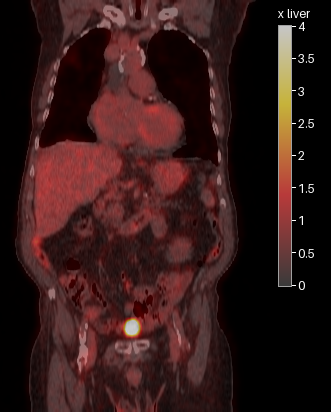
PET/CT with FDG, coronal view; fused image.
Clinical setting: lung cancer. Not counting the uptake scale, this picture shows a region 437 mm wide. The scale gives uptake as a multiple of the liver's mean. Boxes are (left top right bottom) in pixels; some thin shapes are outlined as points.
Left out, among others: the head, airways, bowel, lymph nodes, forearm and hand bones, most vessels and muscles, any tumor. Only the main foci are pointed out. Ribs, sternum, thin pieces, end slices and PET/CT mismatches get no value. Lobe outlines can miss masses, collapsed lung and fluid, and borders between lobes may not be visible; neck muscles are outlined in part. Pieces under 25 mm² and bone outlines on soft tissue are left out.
The plane lies in the middle of the trunk.
Anatomy and uptake:
- Urinary bladder: (124 325 137 336); peak over 4 x liver, where the scale ends
- Left kidney: (165 237 191 261)
- Liver: (34 140 121 236); mean uptake on this slice 1.0 times the whole liver's mean
- Left lower lobe: (173 144 216 164)
- Right lower lobe: (40 137 66 146) and (70 137 75 139)
- Right middle lobe: (42 81 96 139); mean uptake 0.2 times the liver's
- Left upper lobe: (149 31 216 149); mean uptake 0.2 times the liver's
- Right upper lobe: (56 28 109 86); mean uptake 0.2 times the liver's
- Pancreas: (102 203 122 227) and (151 197 180 208); mean uptake 0.6 times the liver's
- Spleen: (201 187 214 208); mean uptake 0.5 times the liver's
- Stomach: (149 159 184 193); mean uptake 0.9 times the liver's
- Left thyroid lobe: (133 19 145 27)
- Right thyroid lobe: (130 22 133 27)
- Myocardium: outline 149,103 172,103 182,115 183,133 180,143 175,149 146,149 140,143 134,125 140,128 142,133 151,140 152,144 170,144 173,137 176,136 176,119 170,109 152,108 149,111 148,108 145,108; mean uptake 0.7 times the liver's
- Right atrium: (89 94 133 146); mean uptake 0.8 times the liver's
- Left ventricle: (134 109 175 143); mean uptake 0.9 times the liver's
- Right ventricle: (130 134 141 146)
- Aorta: (120 47 141 71) and (116 84 137 111); mean uptake 0.7 times the liver's
- Left external iliac or femoral artery: (173 312 184 345)
- Right external iliac or femoral artery: (79 318 87 361)
- Left femoral vein: (168 328 178 352)
- Right femoral vein: (87 331 95 361)
- Inferior vena cava: (102 140 115 155)
- Portal and splenic vein: (147 197 151 199)
- Pulmonary artery: (128 72 153 96); mean uptake 0.8 times the liver's
- Left iliopsoas: (191 297 202 324)
- Right iliopsoas: (58 306 74 342)
- Left pubic bone near the pubic tubercle: (133 340 148 352)
- Right pubic bone near the pubic tubercle: (115 343 131 352); mean uptake 0.5 times the liver's
- Right ilium: (49 290 53 299)
- Left clavicle: (160 9 176 18) and (152 22 153 27)
- Right clavicle: (104 6 123 24); mean uptake 0.5 times the liver's
- Right ribs: (97 22 101 27) and (81 31 87 36) and (64 47 67 52) and (54 59 59 71) and (51 78 55 86) and (48 94 52 102) and (43 109 48 121) and (35 137 38 149) and (30 165 33 177)
- Left ribs: (171 25 175 30) and (189 37 194 43) and (203 50 208 58) and (209 69 212 77) and (210 87 213 99) and (210 103 214 114) and (212 125 217 133) and (217 150 220 161) and (217 175 220 183) and (221 200 225 205)